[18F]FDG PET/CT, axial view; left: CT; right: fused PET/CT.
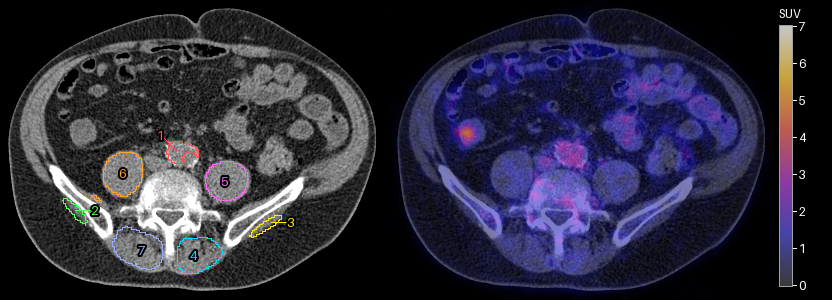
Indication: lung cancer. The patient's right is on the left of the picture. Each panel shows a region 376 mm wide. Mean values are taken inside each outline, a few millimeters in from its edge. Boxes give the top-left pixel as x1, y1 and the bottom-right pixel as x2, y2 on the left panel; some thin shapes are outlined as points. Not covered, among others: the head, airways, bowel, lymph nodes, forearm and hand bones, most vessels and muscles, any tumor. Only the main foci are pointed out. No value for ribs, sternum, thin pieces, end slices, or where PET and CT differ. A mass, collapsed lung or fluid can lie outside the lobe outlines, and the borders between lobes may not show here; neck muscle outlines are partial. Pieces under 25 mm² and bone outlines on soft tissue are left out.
Lower abdomen, at the iliac crests.
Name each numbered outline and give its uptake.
1: aorta, SUVmean 2.4
2: right gluteus medius
3: left gluteus medius
4: left deep back muscles, SUVmean 0.9
5: left psoas, SUVmean 1.0
6: right psoas and iliacus, SUVmean 1.1
7: right deep back muscles, SUVmean 0.9
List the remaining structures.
Inferior vena cava: x1=148 y1=157 x2=164 y2=168
Left ilium: outline 299,177 304,177 304,180 295,199 257,220 235,245 226,246 223,237 229,221 272,200; SUVmean 1.1
Right ilium: outline 49,164 58,166 83,197 110,215 110,237 102,239 88,215 55,185; SUVmean 1.4
Vertebrae (parts of two levels): outline 152,178 179,186 195,186 199,205 218,212 219,220 202,220 195,231 187,223 177,226 171,241 173,253 166,254 165,235 159,223 152,220 142,226 135,216 120,214 123,206 139,202 143,187 and x1=182 y1=226 x2=188 y2=231; SUVmean 1.7
There is increased uptake outside the named organs at x1=73 y1=130 x2=81 y2=136 (peak SUV 4.9 in this picture).